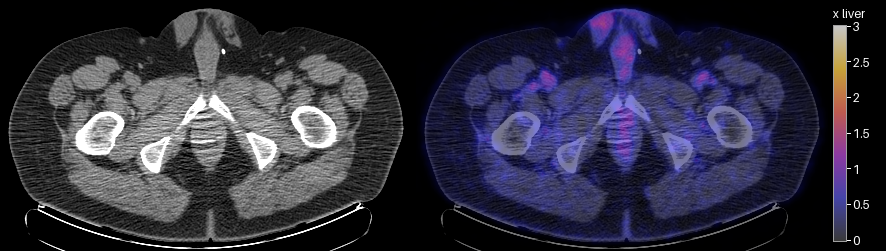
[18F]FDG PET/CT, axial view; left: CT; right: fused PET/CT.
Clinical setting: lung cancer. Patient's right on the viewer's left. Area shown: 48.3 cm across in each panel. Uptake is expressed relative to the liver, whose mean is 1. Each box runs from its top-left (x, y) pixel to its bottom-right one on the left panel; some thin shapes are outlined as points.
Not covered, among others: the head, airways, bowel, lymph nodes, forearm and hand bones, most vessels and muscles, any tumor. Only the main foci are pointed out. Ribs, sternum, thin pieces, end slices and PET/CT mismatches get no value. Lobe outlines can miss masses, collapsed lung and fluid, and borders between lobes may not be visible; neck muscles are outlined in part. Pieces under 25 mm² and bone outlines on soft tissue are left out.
The slice passes through the pelvis.
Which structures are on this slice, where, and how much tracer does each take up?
[{"structure": "left gluteus maximus", "location": "(233, 148) to (349, 216)", "uptake": "mean uptake 0.2 times the liver's"}, {"structure": "right gluteus maximus", "location": "(67, 155) to (187, 219)", "uptake": "mean uptake 0.3 times the liver's"}, {"structure": "left iliopsoas", "location": "(294, 88) to (311, 103)", "uptake": "mean uptake 0.3 times the liver's"}, {"structure": "right iliopsoas", "location": "(105, 91) to (124, 110)", "uptake": "mean uptake 0.3 times the liver's"}, {"structure": "left ischium", "location": "(246, 132) to (276, 168)", "uptake": "mean uptake 0.4 times the liver's"}, {"structure": "left pubic bone", "location": "(209, 94) to (233, 121)"}, {"structure": "right ischium", "location": "(141, 137) to (169, 172)", "uptake": "mean uptake 0.4 times the liver's"}, {"structure": "right pubic bone", "location": "outline (200, 96) (204, 101) (204, 106) (186, 123) (181, 124) (186, 112)"}, {"structure": "left femur", "location": "(291, 105) to (337, 147)", "uptake": "mean uptake 0.2 times the liver's"}, {"structure": "right femur", "location": "(75, 111) to (124, 154)", "uptake": "mean uptake 0.3 times the liver's"}]